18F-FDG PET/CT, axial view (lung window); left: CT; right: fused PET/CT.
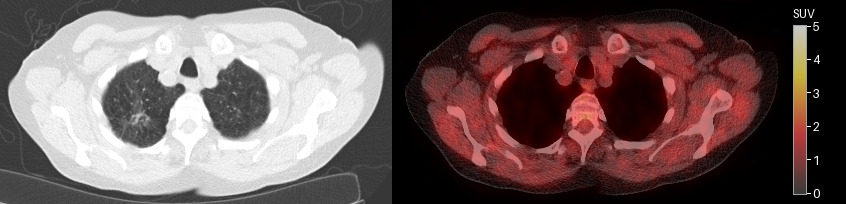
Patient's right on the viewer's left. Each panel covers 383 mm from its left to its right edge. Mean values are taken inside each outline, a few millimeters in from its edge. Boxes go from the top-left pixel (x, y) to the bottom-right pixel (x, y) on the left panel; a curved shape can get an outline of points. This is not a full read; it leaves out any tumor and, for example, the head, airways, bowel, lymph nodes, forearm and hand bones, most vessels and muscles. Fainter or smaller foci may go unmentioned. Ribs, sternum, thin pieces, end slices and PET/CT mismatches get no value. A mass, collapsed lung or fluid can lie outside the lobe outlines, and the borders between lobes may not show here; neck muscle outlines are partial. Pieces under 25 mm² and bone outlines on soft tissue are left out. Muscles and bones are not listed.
Chest.
Structures:
- Left upper lobe: (201, 58) to (269, 138); SUVmean about 0.4
- Right upper lobe: (102, 60) to (184, 147); SUVmean about 0.4
- Left thyroid lobe: (194, 48) to (209, 67)
- Right thyroid lobe: (172, 53) to (182, 66)